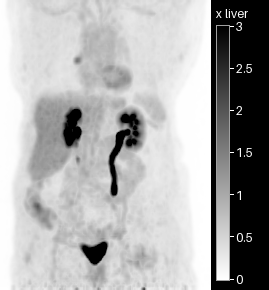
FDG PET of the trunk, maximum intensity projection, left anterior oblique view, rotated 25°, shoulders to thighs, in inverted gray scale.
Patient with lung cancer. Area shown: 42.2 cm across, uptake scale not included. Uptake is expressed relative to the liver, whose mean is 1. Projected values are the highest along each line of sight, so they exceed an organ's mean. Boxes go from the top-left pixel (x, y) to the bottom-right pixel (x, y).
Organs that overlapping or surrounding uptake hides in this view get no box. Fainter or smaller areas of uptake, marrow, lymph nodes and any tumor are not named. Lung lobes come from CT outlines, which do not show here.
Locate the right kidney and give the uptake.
At (56, 104) to (85, 153); peak above 3 times the liver's mean, the top of the scale.
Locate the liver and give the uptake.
At (24, 97) to (114, 185); projected value about 1.1 x the liver's mean.
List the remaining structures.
Urinary bladder: (80, 239) to (109, 265); peak above 3 times the liver's mean, the top of the scale
Spleen: (129, 94) to (168, 128); projected value about 0.6 x the liver's mean
Left kidney: (113, 107) to (147, 155); peak above 3 times the liver's mean, the top of the scale
Further areas of uptake project over the abdomen or pelvis at (107, 147) to (118, 195); peak above 3 times the liver's mean, the top of the scale.